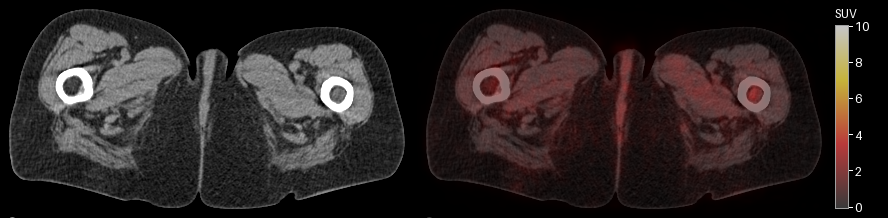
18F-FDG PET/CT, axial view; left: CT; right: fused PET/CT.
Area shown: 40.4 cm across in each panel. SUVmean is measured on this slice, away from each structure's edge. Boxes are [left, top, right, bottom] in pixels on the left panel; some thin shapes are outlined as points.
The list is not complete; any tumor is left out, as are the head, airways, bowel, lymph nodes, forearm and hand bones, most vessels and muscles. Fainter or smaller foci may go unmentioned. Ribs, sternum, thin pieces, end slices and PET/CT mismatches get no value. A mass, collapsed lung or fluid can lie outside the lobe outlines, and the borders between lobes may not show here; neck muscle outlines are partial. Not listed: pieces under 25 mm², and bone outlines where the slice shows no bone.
Upper thighs.
Anatomy and uptake:
- Left gluteus maximus: [279, 129, 341, 168]; SUVmean 0.7
- Right gluteus maximus: [56, 120, 130, 168]; SUVmean 0.6
- Left femur: [321, 76, 353, 111]; SUVmean 1.4
- Right femur: [55, 68, 93, 104]; SUVmean 1.2